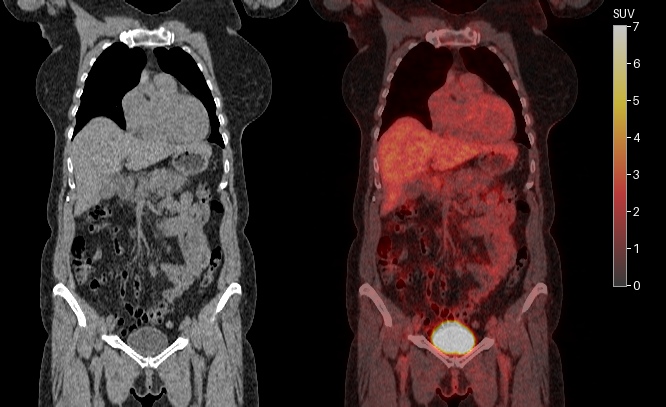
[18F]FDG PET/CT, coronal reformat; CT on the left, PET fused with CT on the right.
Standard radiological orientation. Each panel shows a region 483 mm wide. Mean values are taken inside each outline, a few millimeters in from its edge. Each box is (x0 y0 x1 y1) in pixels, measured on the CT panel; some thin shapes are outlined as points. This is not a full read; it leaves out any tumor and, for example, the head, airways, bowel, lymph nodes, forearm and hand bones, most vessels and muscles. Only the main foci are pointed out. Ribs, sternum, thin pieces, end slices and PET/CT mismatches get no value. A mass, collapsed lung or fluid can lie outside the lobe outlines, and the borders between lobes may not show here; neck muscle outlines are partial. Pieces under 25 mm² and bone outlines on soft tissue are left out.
The plane lies in the front part of the trunk.
Urinary bladder (127 326 167 355): peak over SUV 7, where the scale ends. Gallbladder (100 184 113 198): SUVmean about 1.1. The liver is at outline 94,118 108,118 123,133 141,141 195,145 174,151 167,157 160,158 137,170 126,168 127,159 122,158 119,161 120,170 109,174 111,183 106,183 99,189 99,200 79,215 74,215 76,184 72,162 72,141 75,135, SUVmean about 2.6. The left lower lobe is at (218 143 223 145). Right lower lobe: (73 122 85 136). Right middle lobe, (76 84 130 128), SUVmean about 0.4. Left upper lobe outline 155,49 165,49 166,51 181,49 183,53 192,58 214,101 214,115 218,122 217,132 222,142 208,140 208,137 211,136 212,128 206,107 201,99 196,97 176,76 160,67 159,60 154,52: SUVmean about 0.4. Right upper lobe, (86 43 144 87), SUVmean about 0.4. Pancreas (131 169 187 200): SUVmean about 1.5. Stomach, (172 144 211 175), SUVmean about 1.6. Myocardium outline 179,94 191,96 200,101 207,114 209,125 207,126 207,134 202,140 180,140 169,132 164,125 164,101: SUVmean about 2.1. The right atrium is at (122 84 146 132), SUVmean about 1.8. Left ventricle (175 101 204 138): SUVmean about 1.9. The right ventricle is at (139 84 179 140), SUVmean about 1.7. The aorta is at (141 71 154 95). The left external iliac or femoral artery is at (184 315 190 323). The right external iliac artery is at (106 315 111 322). Left external iliac or femoral vein (180 319 189 333): SUVmean about 1.4. Right external iliac or femoral vein: (107 323 114 331). Pulmonary artery, (154 73 175 87), SUVmean about 1.6. The right gluteus medius is at (56 311 57 316). Left gluteus minimus, (225 298 233 312), SUVmean about 0.8. Right gluteus minimus, (59 298 72 323), SUVmean about 0.8. Left iliopsoas, (191 291 222 355), SUVmean about 0.9. Right iliopsoas (76 298 105 357): SUVmean about 0.9. The left pubic bone is at outline 178,338 187,339 186,344 182,348 169,353 156,367 150,367 149,358 167,349, SUVmean about 1.3. Left ilium, outline 230,283 238,283 240,292 230,293 224,305 219,310 216,310, SUVmean about 1.0. Right ilium outline 57,283 62,283 71,293 85,319 85,325 80,325 77,315 67,300 59,293 53,292 53,287: SUVmean about 1.0. Right pubic bone, outline 102,336 116,336 135,353 144,356 146,365 141,367 128,353 121,348 112,346, SUVmean about 1.2. The sternum is at (131 28 169 44). Right ribs: (120 32 125 42) and (102 43 110 48) and (90 58 95 65) and (81 73 86 82) and (76 90 82 97) and (72 107 77 115) and (68 129 72 138) and (68 158 71 172) and (68 178 73 187). The left ribs are at (182 47 189 52) and (197 64 201 70) and (206 81 211 89) and (215 98 218 106) and (218 114 223 125) and (222 133 226 143) and (225 159 228 172) and (220 182 226 187).